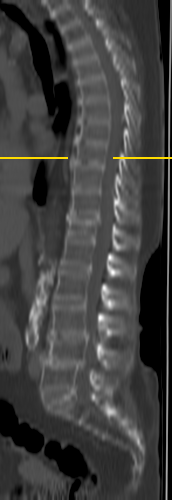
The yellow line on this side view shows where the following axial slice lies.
Level: T9.
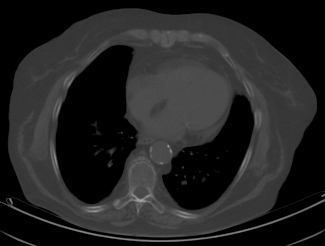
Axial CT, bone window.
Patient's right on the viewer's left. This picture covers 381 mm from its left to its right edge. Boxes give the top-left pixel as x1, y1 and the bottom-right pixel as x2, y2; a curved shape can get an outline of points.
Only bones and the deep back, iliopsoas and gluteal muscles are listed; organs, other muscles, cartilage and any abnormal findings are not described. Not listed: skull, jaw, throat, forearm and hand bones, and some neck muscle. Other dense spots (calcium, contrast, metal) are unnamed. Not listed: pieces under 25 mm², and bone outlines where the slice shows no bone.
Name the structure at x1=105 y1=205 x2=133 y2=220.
Right paraspinal muscles.
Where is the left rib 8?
At x1=235 y1=149 x2=251 y2=183.
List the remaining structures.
Left rib 9: x1=170 y1=210 x2=198 y2=218
Right rib 7: x1=52 y1=100 x2=60 y2=119
Part of T8: x1=136 y1=203 x2=142 y2=211
Right rib 8: x1=51 y1=145 x2=58 y2=178
Left paraspinal muscles: x1=142 y1=206 x2=175 y2=224
T9: x1=116 y1=160 x2=163 y2=212
Right rib 6: x1=63 y1=73 x2=73 y2=88
Left rib 6: x1=244 y1=82 x2=253 y2=96
Left rib 7: x1=254 y1=110 x2=261 y2=129
Right rib 9: x1=85 y1=205 x2=106 y2=211